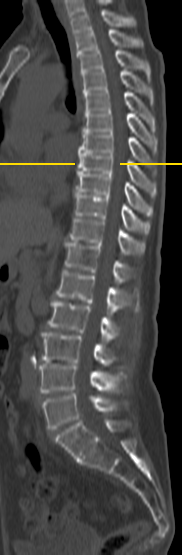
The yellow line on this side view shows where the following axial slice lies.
Level: T8.
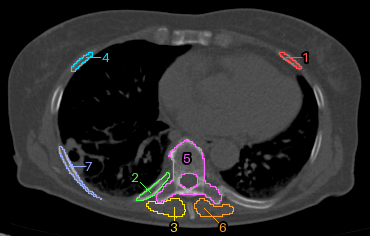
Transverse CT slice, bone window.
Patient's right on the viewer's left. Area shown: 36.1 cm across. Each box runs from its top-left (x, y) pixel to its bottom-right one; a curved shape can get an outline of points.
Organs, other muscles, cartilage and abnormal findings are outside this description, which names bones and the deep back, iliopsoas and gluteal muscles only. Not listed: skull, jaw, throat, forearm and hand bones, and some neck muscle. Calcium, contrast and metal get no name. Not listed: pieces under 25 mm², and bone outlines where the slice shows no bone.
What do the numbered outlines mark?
1: left rib 5
2: right rib 8
3: right paraspinal muscles
4: right rib 5
5: T8
6: left paraspinal muscles
7: right rib 7
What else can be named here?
Part of T7: (186, 201) to (193, 217)
Left rib 6: (314, 86) to (322, 108)
Left rib 7: (310, 134) to (321, 163)
Left rib 8: outline (209, 172) (240, 197) (272, 203) (264, 208) (240, 205) (221, 193) (214, 181) (209, 178)
Right rib 6: (51, 87) to (62, 113)
Sternum: (173, 31) to (205, 44)